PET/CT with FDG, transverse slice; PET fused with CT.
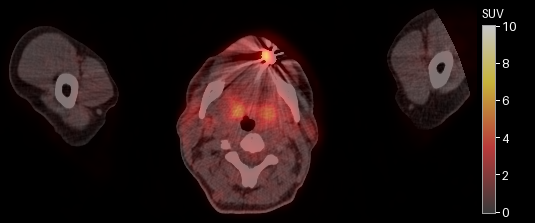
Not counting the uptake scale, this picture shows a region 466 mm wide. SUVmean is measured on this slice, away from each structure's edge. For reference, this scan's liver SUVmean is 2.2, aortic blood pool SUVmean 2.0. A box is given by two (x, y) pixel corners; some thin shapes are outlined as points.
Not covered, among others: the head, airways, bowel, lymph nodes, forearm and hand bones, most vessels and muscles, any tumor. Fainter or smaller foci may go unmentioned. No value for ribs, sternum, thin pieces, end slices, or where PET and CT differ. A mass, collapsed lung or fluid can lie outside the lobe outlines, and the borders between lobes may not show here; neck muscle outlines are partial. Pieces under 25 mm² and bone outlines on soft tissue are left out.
Level of the upper cervical spine.
On this slice:
- Left humerus: (429, 48)-(452, 87); SUVmean 0.4
- Right humerus: (55, 72)-(77, 107); SUVmean 0.4
- Cervical vertebra: (241, 133)-(263, 152) and (221, 141)-(229, 149) and outline (229, 153) (236, 153) (240, 163) (249, 168) (262, 164) (267, 156) (274, 156) (277, 161) (261, 169) (256, 183) (250, 187) (244, 186) (240, 170) (227, 160); SUVmean 1.8
A focus of increased uptake lies at the level of the upper neck, over 4 cm in front of the spine, at (256, 48)-(272, 65); peak SUV 6.1 in this picture. Focal uptake at the level of the upper neck, near the midline, in front of the spine, at (228, 96)-(278, 125): peak SUV 5.2 in this picture.